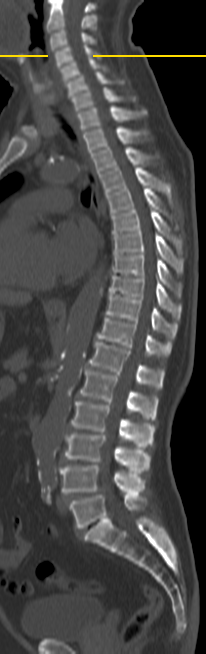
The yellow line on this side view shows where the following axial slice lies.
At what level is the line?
The slice is at C4.
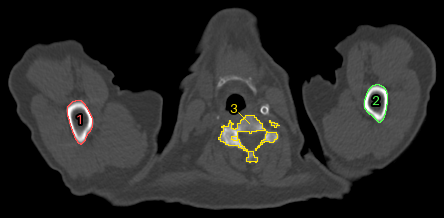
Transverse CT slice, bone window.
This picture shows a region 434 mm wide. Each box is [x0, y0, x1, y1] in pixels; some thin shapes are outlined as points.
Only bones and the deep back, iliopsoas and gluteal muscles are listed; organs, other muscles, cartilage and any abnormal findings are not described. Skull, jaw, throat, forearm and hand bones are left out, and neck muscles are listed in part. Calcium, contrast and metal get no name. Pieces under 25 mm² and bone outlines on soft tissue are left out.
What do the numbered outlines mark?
1: right humerus
2: left humerus
3: C4 vertebra